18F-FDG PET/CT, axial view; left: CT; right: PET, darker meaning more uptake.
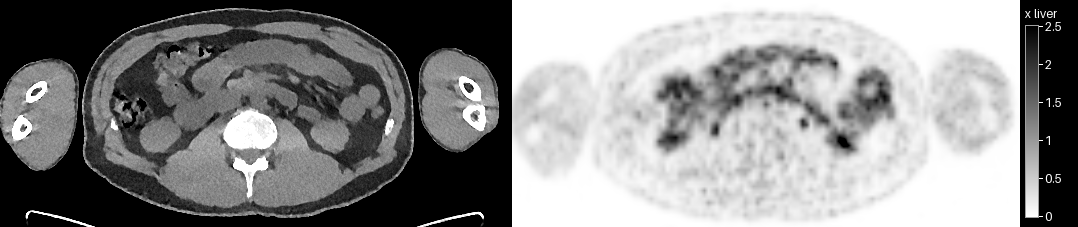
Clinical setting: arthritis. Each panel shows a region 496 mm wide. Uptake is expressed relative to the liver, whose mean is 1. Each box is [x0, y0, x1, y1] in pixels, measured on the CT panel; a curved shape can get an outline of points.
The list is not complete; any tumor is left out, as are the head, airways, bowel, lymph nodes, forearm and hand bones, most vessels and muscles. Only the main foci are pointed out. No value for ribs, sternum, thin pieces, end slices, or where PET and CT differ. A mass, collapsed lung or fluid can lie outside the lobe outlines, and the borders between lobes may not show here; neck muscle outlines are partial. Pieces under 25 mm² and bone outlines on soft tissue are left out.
Abdomen.
[{"structure": "left kidney", "location": "[312, 122, 347, 151]", "uptake": "about 1.6 x liver"}, {"structure": "right kidney", "location": "[140, 119, 178, 151]", "uptake": "about 1.5 x liver"}, {"structure": "aorta", "location": "[250, 92, 266, 107]"}, {"structure": "IVC", "location": "[219, 96, 240, 111]"}, {"structure": "left paraspinal muscles", "location": "[255, 163, 337, 203]", "uptake": "about 0.3 x liver"}, {"structure": "right paraspinal muscles", "location": "[167, 164, 243, 203]", "uptake": "about 0.4 x liver"}, {"structure": "left psoas muscle", "location": "[280, 121, 303, 151]", "uptake": "about 0.3 x liver"}, {"structure": "right psoas muscle", "location": "[194, 121, 220, 154]", "uptake": "about 0.4 x liver"}, {"structure": "vertebra", "location": "[224, 111, 277, 148] and outline 235,159 249,166 262,159 268,163 268,167 255,171 252,175 249,197 245,196 247,186 244,174 233,168"}, {"structure": "right rib", "location": "[111, 120, 116, 128]"}, {"structure": "left rib", "location": "[386, 120, 393, 133]"}]
Increased uptake in or close to the left kidney lies at [325, 135, 337, 147]; peak above the display maximum of 2.5 x liver. On PET there is increased uptake at [155, 135, 165, 141], in or next to the right kidney (up to 2.4 x liver).
Further areas of uptake in the abdomen or pelvis: [156, 83, 168, 97], [367, 90, 375, 101] and [170, 82, 176, 87]; brightest of these: up to 2.4 x liver.